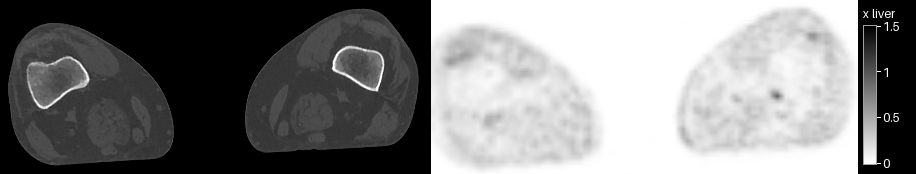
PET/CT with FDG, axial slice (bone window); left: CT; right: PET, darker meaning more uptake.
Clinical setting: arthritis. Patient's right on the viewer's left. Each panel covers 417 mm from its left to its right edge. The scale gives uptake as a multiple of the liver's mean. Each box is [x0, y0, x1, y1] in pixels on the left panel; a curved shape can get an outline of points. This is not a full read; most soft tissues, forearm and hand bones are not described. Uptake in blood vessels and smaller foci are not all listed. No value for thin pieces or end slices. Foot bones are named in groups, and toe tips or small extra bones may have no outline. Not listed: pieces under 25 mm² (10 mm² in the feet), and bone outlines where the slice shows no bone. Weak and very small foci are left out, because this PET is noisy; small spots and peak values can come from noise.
Thigh level.
Left femur, [331, 44, 384, 90], mean uptake 0.1 times the liver's. Right femur, [26, 54, 89, 109], mean uptake 0.1 times the liver's.